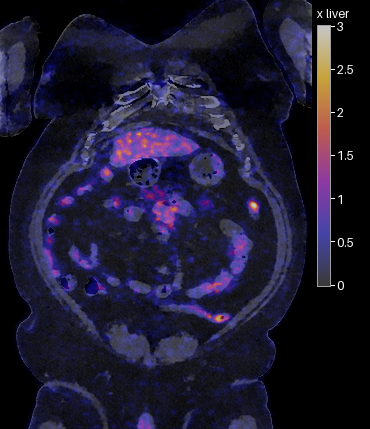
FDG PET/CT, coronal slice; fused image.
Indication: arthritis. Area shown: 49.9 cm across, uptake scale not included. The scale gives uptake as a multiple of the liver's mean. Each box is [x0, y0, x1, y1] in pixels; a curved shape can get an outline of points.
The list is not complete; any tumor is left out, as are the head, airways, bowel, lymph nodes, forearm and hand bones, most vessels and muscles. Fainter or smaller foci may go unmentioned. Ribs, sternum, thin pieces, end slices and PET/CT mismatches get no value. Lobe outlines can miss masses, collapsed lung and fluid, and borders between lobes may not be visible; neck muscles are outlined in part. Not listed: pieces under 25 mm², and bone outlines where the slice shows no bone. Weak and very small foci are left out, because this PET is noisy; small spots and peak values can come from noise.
The plane lies in the front part of the trunk.
Structures:
Liver: [109, 128, 197, 165] and [101, 144, 104, 148]; here 1.1 times the whole liver's mean
Stomach: [189, 151, 223, 184] and [127, 156, 160, 187]; mean uptake 0.3 times the liver's
Left ribs: [204, 96, 218, 107] and [226, 119, 229, 125]
There is increased uptake outside the named organs at [250, 203, 256, 208] and [216, 315, 220, 320] (brightest of these: peak above 3 times the liver's mean, the top of the scale).